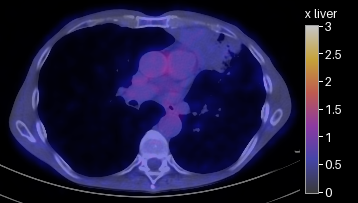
18F-FDG PET/CT, transverse slice; PET fused with CT.
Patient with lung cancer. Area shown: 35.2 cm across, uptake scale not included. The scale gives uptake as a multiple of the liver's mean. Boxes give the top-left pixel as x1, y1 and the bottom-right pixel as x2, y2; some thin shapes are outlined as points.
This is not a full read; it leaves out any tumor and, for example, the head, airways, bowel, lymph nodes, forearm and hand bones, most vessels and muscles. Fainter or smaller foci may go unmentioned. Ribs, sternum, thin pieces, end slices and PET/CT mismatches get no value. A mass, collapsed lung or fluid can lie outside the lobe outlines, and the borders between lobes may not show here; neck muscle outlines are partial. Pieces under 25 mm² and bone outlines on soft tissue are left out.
Chest.
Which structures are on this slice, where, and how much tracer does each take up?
Outlined structures:
- Left lower lobe: x1=170 y1=91 x2=265 y2=172; mean uptake 0.2 times the liver's
- Right lower lobe: x1=57 y1=101 x2=163 y2=175; mean uptake 0.1 times the liver's
- Left upper lobe: x1=186 y1=49 x2=263 y2=97; mean uptake 0.3 times the liver's
- Right upper lobe: x1=39 y1=24 x2=173 y2=149; mean uptake 0.1 times the liver's
- Aorta: x1=140 y1=51 x2=166 y2=77 and x1=159 y1=114 x2=181 y2=137; mean uptake 0.8 times the liver's
- Pulmonary artery: x1=168 y1=51 x2=194 y2=78 and x1=128 y1=83 x2=156 y2=100; mean uptake 0.8 times the liver's
- Left deep back muscles: x1=158 y1=176 x2=193 y2=188; mean uptake 0.5 times the liver's
- Right deep back muscles: x1=120 y1=175 x2=148 y2=188; mean uptake 0.5 times the liver's
- Left scapula: x1=271 y1=109 x2=281 y2=124
- Right scapula: x1=16 y1=121 x2=34 y2=141
- Sternum: x1=135 y1=16 x2=170 y2=27
- Vertebrae (parts of two levels): x1=139 y1=131 x2=168 y2=170 and x1=145 y1=170 x2=167 y2=183
- Right ribs: x1=70 y1=23 x2=85 y2=31 and x1=38 y1=50 x2=49 y2=66 and x1=33 y1=91 x2=37 y2=108 and x1=37 y1=123 x2=46 y2=142 and x1=55 y1=154 x2=76 y2=177 and x1=118 y1=155 x2=140 y2=175
- Left ribs: x1=216 y1=27 x2=235 y2=37 and x1=250 y1=47 x2=263 y2=63 and x1=264 y1=76 x2=271 y2=92 and x1=261 y1=104 x2=268 y2=121 and x1=235 y1=136 x2=256 y2=166 and x1=168 y1=155 x2=189 y2=174